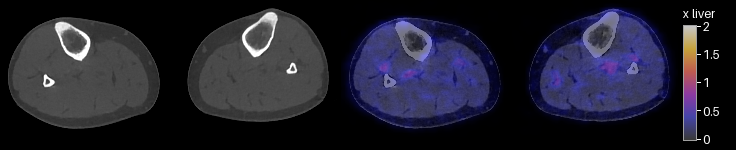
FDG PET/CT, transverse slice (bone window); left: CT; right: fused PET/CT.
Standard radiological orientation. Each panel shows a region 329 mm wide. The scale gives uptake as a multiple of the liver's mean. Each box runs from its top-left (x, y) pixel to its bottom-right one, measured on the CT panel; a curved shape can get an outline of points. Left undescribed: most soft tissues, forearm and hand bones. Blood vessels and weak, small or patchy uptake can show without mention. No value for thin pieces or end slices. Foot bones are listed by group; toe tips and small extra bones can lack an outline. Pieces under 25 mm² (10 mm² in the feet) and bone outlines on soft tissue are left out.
The slice passes through the lower legs.
On this slice:
Left fibula: (287, 62) to (297, 74)
Right fibula: (43, 74) to (54, 87)
Left tibia: (242, 11) to (278, 58); mean uptake 0.1 times the liver's
Right tibia: (55, 20) to (89, 61); mean uptake 0.1 times the liver's